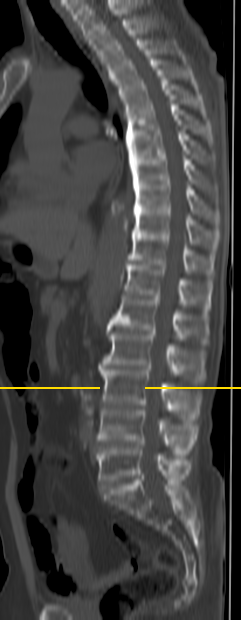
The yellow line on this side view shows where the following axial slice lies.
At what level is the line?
Level: L3.
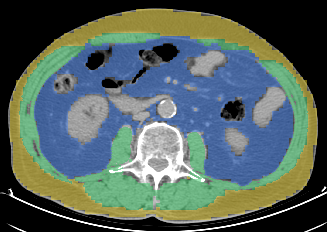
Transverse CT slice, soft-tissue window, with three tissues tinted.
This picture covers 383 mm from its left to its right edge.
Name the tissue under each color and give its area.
Blue: visceral fat, 260 cm²
Green: skeletal muscle, 145 cm²
Yellow: subcutaneous fat, 164 cm²